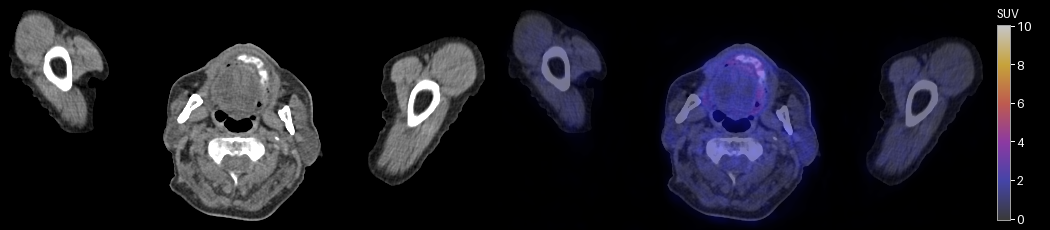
FDG PET/CT, axial view; CT on the left, PET fused with CT on the right.
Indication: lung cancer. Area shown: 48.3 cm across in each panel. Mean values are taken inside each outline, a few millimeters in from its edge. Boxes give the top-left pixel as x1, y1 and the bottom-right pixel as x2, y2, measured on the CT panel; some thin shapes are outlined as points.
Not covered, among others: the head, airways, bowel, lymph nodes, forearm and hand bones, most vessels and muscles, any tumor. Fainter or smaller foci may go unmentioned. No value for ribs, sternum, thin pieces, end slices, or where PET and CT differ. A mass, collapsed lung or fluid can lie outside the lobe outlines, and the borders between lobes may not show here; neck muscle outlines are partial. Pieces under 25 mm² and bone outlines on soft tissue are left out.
Level of the upper cervical spine.
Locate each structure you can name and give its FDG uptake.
Outlined structures:
- Left humerus: x1=407 y1=79 x2=439 y2=127; SUVmean about 0.5
- Right humerus: x1=44 y1=46 x2=71 y2=91; SUVmean about 0.5
- Cervical vertebra: x1=209 y1=137 x2=263 y2=161; SUVmean about 1.5
A focus of increased uptake lies at the level of the upper neck, over 4 cm in front of the spine, at x1=258 y1=89 x2=265 y2=99; peak SUV 3.0 in this picture. Focal uptake at the level of the upper neck, over 4 cm in front of the spine, at x1=248 y1=58 x2=264 y2=75: peak SUV 2.8 in this picture. A focus of increased uptake lies at the level of the upper neck, over 4 cm in front of the spine, near the midline, at x1=229 y1=58 x2=241 y2=64; peak SUV 2.7 in this picture. A focus of increased uptake lies at the level of the upper neck, left of the midline, in front of the spine, at x1=254 y1=105 x2=263 y2=113; peak SUV 2.7 in this picture.